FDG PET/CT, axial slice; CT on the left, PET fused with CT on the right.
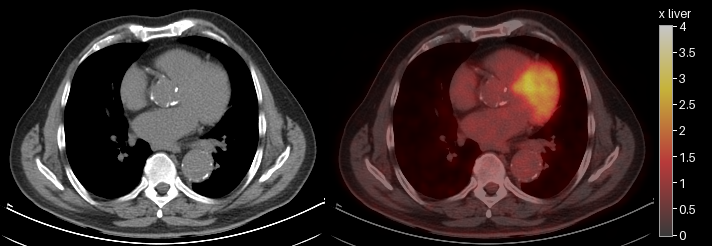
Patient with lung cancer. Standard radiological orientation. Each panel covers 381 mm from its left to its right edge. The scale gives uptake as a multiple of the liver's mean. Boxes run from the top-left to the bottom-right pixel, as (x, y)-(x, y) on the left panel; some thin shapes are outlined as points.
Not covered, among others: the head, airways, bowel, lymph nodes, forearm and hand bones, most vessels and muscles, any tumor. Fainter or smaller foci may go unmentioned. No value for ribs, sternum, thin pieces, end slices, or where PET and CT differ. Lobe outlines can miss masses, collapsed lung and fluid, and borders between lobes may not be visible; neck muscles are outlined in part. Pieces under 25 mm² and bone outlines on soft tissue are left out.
Thoracic level.
Structures:
- Left lower lobe: (192, 110)-(258, 197); mean uptake 0.4 times the liver's
- Right lower lobe: (65, 126)-(150, 198); mean uptake 0.4 times the liver's
- Right middle lobe: (64, 43)-(146, 138); mean uptake 0.3 times the liver's
- Left upper lobe: outline (188, 37) (212, 39) (230, 48) (240, 57) (253, 82) (255, 110) (247, 111) (231, 123) (215, 128) (219, 121) (224, 121) (225, 116) (230, 115) (234, 95) (237, 94) (237, 72) (231, 71) (234, 66) (230, 63) (223, 63) (227, 63) (222, 61) (227, 59) (219, 59) (204, 47) (182, 40); mean uptake 0.3 times the liver's
- Myocardium: (180, 66)-(229, 121); mean uptake 2.4 times the liver's
- Left atrium: (136, 105)-(196, 143); mean uptake 0.8 times the liver's
- Right atrium: (119, 66)-(147, 110); mean uptake 0.8 times the liver's
- Left ventricle: (199, 85)-(212, 103) and (178, 91)-(186, 102) and (188, 103)-(198, 111)
- Right ventricle: (154, 50)-(203, 84); mean uptake 0.9 times the liver's
- Aorta: (182, 149)-(212, 182) and (151, 83)-(167, 102); mean uptake 0.8 times the liver's
- Left deep back muscles: (164, 199)-(203, 217); mean uptake 0.3 times the liver's
- Right deep back muscles: (119, 199)-(155, 218); mean uptake 0.3 times the liver's
- Left scapula: outline (287, 148) (289, 152) (283, 163) (266, 179) (260, 180) (261, 177) (275, 165) (279, 157)
- Right scapula: (37, 161)-(62, 188)
- Sternum: (142, 25)-(174, 40)
- Vertebrae (parts of three levels): (145, 154)-(176, 194) and (147, 195)-(175, 206) and (158, 210)-(161, 216)
- Right ribs: (62, 83)-(68, 106) and (58, 126)-(64, 149) and outline (67, 169) (71, 171) (94, 203) (87, 201) (74, 187) (68, 177) and (121, 177)-(146, 200)
- Left ribs: (251, 70)-(261, 101) and (259, 116)-(265, 135) and (245, 151)-(261, 186) and outline (177, 178) (190, 190) (208, 198) (209, 203) (194, 199) (181, 191) (176, 185)